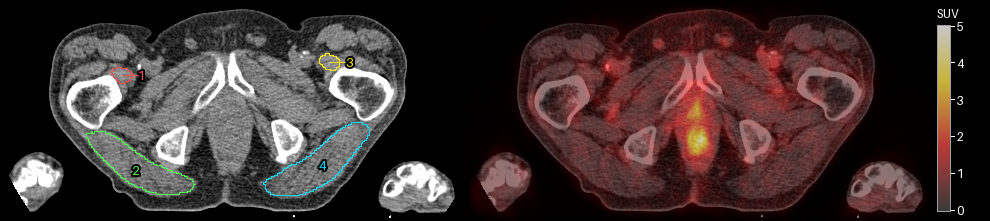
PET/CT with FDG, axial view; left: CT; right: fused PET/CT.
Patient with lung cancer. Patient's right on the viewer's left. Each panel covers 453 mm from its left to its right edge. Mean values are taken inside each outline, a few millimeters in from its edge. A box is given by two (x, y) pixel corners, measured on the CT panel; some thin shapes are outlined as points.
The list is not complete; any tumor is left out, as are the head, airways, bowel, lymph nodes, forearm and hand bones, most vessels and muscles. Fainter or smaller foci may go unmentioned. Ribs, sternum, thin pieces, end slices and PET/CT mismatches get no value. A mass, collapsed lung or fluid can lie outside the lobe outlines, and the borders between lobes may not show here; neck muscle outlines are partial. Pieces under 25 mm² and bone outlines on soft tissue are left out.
Pelvis.
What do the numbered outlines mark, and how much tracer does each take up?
1: right iliopsoas, SUVmean 0.8
2: right gluteus maximus, SUVmean 0.5
3: left iliopsoas, SUVmean 0.6
4: left gluteus maximus, SUVmean 0.6
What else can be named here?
Left ischium: (271, 119)-(302, 161); SUVmean 0.7
Left pubic bone: (228, 53)-(255, 101); SUVmean 1.2
Right ischium: (156, 125)-(187, 164); SUVmean 0.6
Right pubic bone: outline (217, 61) (221, 62) (224, 71) (224, 83) (215, 97) (194, 114) (197, 98) (213, 78); SUVmean 1.1
Left femur: (329, 67)-(393, 120); SUVmean 0.5
Right femur: (66, 75)-(121, 128); SUVmean 0.5